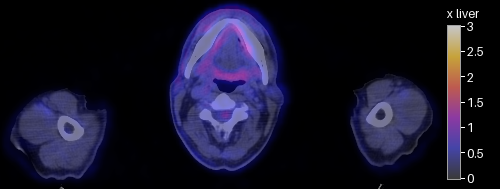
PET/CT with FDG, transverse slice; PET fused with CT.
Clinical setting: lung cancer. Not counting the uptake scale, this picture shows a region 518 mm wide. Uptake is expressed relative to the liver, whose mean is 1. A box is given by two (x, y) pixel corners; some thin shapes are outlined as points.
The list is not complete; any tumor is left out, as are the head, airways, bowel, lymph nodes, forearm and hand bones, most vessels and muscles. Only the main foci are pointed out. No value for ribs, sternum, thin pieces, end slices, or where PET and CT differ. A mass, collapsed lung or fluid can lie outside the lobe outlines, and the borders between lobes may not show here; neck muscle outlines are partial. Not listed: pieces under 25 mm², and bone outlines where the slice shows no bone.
Level of the upper cervical spine.
| Structure | Location | Uptake |
|---|---|---|
| left humerus | (367, 102)-(392, 126) | mean uptake 0.2 times the liver's |
| right humerus | (58, 116)-(82, 140) | mean uptake 0.3 times the liver's |
| cervical vertebrae (parts of two levels) | (213, 94)-(233, 108) and (243, 104)-(247, 109) and (234, 109)-(243, 113) and (200, 110)-(210, 118) and outline (234, 114) (244, 114) (245, 117) (232, 126) (226, 138) (224, 136) (225, 131) (222, 128) (216, 128) (207, 119) (210, 117) (222, 125) (230, 120) | - |